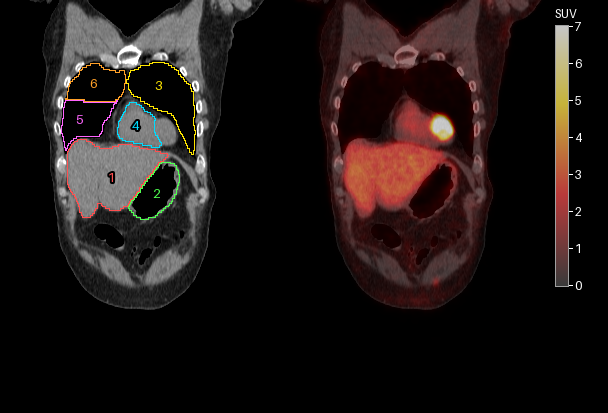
PET/CT with FDG, coronal view; left: CT; right: fused PET/CT.
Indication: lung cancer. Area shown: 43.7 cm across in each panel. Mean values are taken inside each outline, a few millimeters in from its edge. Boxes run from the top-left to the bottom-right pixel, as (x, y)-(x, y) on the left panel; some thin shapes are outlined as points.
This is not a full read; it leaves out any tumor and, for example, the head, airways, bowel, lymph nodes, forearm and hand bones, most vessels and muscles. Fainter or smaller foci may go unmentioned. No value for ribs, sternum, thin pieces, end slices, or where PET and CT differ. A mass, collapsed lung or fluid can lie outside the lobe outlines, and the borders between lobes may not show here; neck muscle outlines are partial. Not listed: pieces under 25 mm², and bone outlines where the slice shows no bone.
The plane lies in the front part of the trunk.
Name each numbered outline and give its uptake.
1: liver, SUVmean 2.8
2: stomach, SUVmean 0.6
3: left upper lobe, SUVmean 0.3
4: right ventricle, SUVmean 1.7
5: right middle lobe, SUVmean 0.3
6: right upper lobe, SUVmean 0.3
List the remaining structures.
Myocardium: (155, 118)-(177, 145); peak above SUV 7, the top of the scale
Left ventricle: (162, 125)-(172, 141)
Sternum: (117, 46)-(139, 66)
Right ribs: (75, 63)-(83, 71) and (64, 77)-(69, 87) and (58, 97)-(62, 108) and (54, 123)-(59, 134) and (57, 156)-(64, 166)
Left ribs: (158, 54)-(166, 61) and (180, 69)-(186, 76) and (192, 81)-(197, 90) and (196, 102)-(201, 113) and (197, 123)-(202, 136) and (197, 156)-(204, 166)